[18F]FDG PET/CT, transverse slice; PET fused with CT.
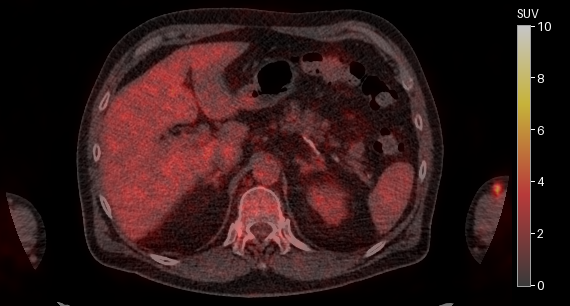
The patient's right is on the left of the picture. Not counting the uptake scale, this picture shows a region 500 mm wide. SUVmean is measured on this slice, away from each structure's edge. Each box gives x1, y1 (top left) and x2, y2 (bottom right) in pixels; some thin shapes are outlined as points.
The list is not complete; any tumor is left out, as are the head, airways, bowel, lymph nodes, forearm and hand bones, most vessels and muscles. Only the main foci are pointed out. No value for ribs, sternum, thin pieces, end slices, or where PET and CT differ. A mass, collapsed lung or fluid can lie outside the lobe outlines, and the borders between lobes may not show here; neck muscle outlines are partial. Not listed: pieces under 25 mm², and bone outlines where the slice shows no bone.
The slice passes through the abdomen.
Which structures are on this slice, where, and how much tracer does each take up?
Left adrenal gland at x1=294 y1=158 x2=322 y2=171. Right adrenal gland: x1=203 y1=167 x2=228 y2=186. The left kidney is at x1=308 y1=184 x2=345 y2=223, SUVmean about 2.3, similar to the liver. The liver is at x1=100 y1=41 x2=248 y2=239, SUVmean about 2.4. Pancreas, x1=280 y1=106 x2=327 y2=140 and x1=349 y1=143 x2=364 y2=157 and x1=331 y1=138 x2=339 y2=145, SUVmean about 1.1, below the liver. The spleen is at x1=368 y1=163 x2=414 y2=233, SUVmean about 1.9, below the liver. Stomach x1=234 y1=58 x2=297 y2=109: SUVmean about 0.4, well below the liver. The aorta is at x1=252 y1=157 x2=279 y2=183, SUVmean about 2.1, similar to the liver. Inferior vena cava, x1=212 y1=146 x2=240 y2=166, SUVmean about 2.3, similar to the liver. Portal and splenic vein, x1=161 y1=124 x2=210 y2=145 and x1=340 y1=154 x2=370 y2=183, SUVmean about 1.7, below the liver. Left deep back muscles x1=268 y1=251 x2=347 y2=277: SUVmean about 0.7. Right deep back muscles x1=186 y1=249 x2=256 y2=279: SUVmean about 0.7. Vertebra, x1=232 y1=186 x2=290 y2=254, SUVmean about 2.4. The right ribs are at x1=100 y1=92 x2=110 y2=108 and x1=94 y1=143 x2=99 y2=160 and x1=100 y1=195 x2=111 y2=217 and x1=224 y1=224 x2=237 y2=244 and x1=149 y1=254 x2=176 y2=263. Left ribs: x1=405 y1=80 x2=411 y2=88 and x1=415 y1=115 x2=420 y2=128 and x1=420 y1=160 x2=425 y2=179 and x1=283 y1=220 x2=311 y2=250 and x1=366 y1=241 x2=385 y2=256.